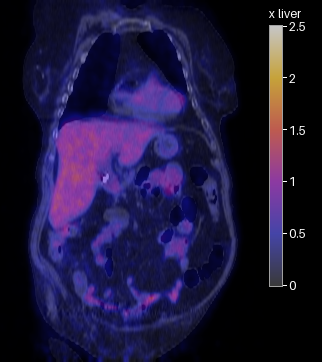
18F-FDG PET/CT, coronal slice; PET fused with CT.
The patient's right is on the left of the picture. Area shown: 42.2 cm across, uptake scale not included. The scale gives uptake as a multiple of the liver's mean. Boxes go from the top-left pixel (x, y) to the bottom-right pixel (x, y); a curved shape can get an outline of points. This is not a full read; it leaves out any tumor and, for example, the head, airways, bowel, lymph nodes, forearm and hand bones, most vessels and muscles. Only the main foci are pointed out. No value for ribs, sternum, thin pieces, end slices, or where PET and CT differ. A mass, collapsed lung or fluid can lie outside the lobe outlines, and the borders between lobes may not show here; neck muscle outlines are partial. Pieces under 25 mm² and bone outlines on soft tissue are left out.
The plane lies in the middle of the trunk.
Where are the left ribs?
At (167, 34) to (171, 40) and (177, 53) to (180, 58) and (183, 69) to (186, 77) and (187, 84) to (191, 93) and (192, 100) to (196, 108).
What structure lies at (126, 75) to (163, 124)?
Right ventricle, mean uptake 0.6 times the liver's.
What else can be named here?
Portal and splenic vein: (110, 147) to (117, 152)
Sternum: (115, 19) to (149, 30)
Stomach: (154, 134) to (177, 158); mean uptake 0.5 times the liver's
Left ventricle: (164, 97) to (176, 111)
Left upper lobe: (138, 31) to (185, 93); mean uptake 0.2 times the liver's
Liver: (48, 122) to (163, 230); here 1.0 times the whole liver's mean
Right atrium: (108, 84) to (126, 114); mean uptake 0.5 times the liver's
Right ribs: (81, 53) to (86, 61) and (73, 69) to (78, 77) and (68, 84) to (71, 89) and (62, 94) to (67, 102) and (58, 109) to (63, 118) and (53, 128) to (56, 136)
Pancreas: outline (133, 169) (134, 174) (131, 183) (129, 183) (128, 186) (125, 186) (124, 189) (120, 189) (118, 192) (119, 184) (122, 183) (124, 178) (126, 178) (129, 172) (132, 172)
Right lower lobe: (60, 119) to (71, 127) and (73, 115) to (79, 118)
Right upper lobe: (80, 34) to (119, 77); mean uptake 0.2 times the liver's
Myocardium: (152, 87) to (181, 121)
Right middle lobe: (62, 75) to (112, 118); mean uptake 0.2 times the liver's